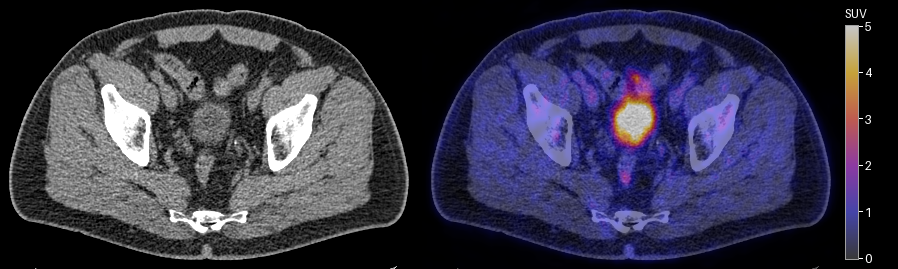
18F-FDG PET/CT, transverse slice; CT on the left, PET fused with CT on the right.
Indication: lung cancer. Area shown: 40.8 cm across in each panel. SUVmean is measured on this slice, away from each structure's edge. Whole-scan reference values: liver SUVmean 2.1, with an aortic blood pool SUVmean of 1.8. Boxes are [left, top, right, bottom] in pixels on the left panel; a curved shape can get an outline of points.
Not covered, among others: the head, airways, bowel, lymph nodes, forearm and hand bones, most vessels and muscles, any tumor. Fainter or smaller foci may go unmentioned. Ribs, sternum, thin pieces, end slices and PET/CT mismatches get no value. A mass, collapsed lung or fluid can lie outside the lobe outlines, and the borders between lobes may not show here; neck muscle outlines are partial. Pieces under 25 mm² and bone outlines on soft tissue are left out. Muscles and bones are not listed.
Pelvis.
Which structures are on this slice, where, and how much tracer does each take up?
Structures:
- Bladder: [195, 104, 229, 134]; peak above the display maximum of SUV 5
- Left external iliac artery: [259, 77, 272, 88]
- Right external iliac artery: [150, 71, 162, 82]
- Left external iliac vein: [247, 88, 262, 110]
- Right external iliac vein: [160, 83, 176, 108]; mean SUV 1.4, below the liver